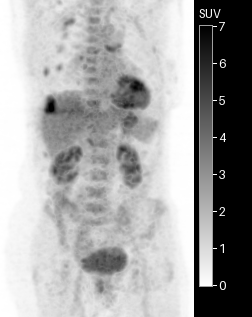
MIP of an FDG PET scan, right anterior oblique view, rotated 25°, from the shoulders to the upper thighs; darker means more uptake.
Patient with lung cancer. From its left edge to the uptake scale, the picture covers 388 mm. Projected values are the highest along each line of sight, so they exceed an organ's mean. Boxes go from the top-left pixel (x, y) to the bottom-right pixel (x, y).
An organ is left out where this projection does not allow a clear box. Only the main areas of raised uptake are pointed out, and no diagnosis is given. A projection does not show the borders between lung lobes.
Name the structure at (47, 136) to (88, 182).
Right kidney, SUV up to 5.4 here.
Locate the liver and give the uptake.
At (38, 90) to (134, 157); around SUV 3.2 as projected.
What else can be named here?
Heart: (81, 58) to (155, 110); peak above the display maximum of SUV 7
Left kidney: (112, 136) to (145, 187); SUV up to 5.8 here
Bladder: (79, 249) to (127, 275); SUV up to 5.3 here
Increased uptake over the liver covers (44, 97) to (74, 114) (peak above the display maximum of SUV 7).